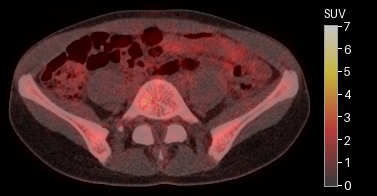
FDG PET/CT, axial slice; fused image.
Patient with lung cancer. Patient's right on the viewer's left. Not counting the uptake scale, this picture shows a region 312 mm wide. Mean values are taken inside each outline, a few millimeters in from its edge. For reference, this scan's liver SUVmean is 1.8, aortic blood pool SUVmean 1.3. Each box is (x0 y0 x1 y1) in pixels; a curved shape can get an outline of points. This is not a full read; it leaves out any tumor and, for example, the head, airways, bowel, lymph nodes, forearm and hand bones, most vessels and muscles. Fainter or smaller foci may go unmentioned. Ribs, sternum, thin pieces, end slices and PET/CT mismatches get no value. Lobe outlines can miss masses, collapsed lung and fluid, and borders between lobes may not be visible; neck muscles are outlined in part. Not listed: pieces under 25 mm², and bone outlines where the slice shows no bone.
Level of the iliac crests.
| Structure | Location | Uptake |
|---|---|---|
| left iliac artery | (175 73 186 85) | - |
| left iliac vein | (166 75 186 94) | - |
| right iliac vein | (127 78 140 95) | - |
| left deep back muscles | (167 144 208 174) | SUVmean 0.5 |
| right deep back muscles | (112 141 155 174) | SUVmean 0.6 |
| left gluteus medius | outline 284,99 289,102 288,111 277,123 243,141 236,141 249,122 | SUVmean 0.5 |
| right gluteus medius | outline 27,101 68,122 77,130 83,144 75,143 36,120 25,106 | SUVmean 0.6 |
| left psoas | (186 68 225 109) | SUVmean 0.8 |
| left iliacus | outline 270,84 274,86 269,94 242,114 228,120 216,118 224,108 | SUVmean 0.9 |
| right psoas | (86 70 128 107) | SUVmean 0.8 |
| right iliacus | outline 47,92 59,98 83,102 92,108 95,117 84,117 59,106 | SUVmean 1.0 |
| left ilium | outline 290,68 297,75 295,94 279,100 244,124 232,139 228,151 216,163 209,154 213,128 245,115 260,104 278,86 284,70 | SUVmean 1.7 |
| right ilium | outline 25,73 29,73 38,89 65,112 94,122 105,130 105,141 111,152 105,163 90,152 86,139 69,121 19,92 19,76 | SUVmean 1.8 |
| sacrum | (118 125 123 131) | - |
| vertebra | (124 81 197 121) and (166 127 181 141) and (136 128 152 143) | SUVmean 2.1 |